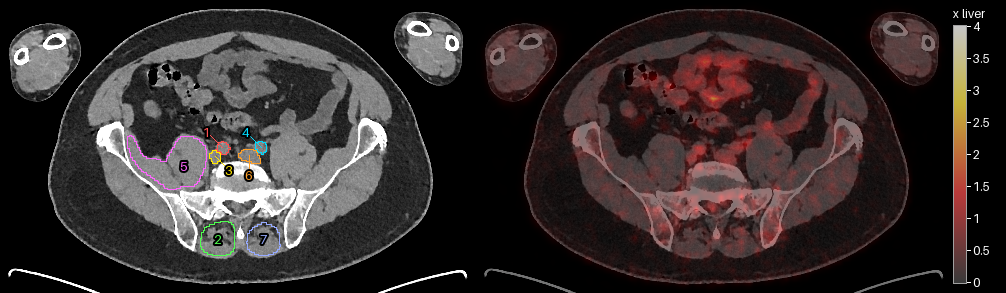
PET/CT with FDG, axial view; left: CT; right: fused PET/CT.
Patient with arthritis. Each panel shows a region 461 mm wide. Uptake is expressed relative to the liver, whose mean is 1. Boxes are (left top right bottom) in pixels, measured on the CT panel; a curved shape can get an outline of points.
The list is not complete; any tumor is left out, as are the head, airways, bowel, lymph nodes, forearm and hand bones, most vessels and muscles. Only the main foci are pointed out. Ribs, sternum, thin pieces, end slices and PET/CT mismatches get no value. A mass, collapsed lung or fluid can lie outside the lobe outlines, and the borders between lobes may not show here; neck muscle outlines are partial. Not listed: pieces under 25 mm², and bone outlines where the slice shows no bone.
Pelvic level.
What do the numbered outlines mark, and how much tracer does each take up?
1: right iliac artery
2: right deep back muscles, mean uptake 0.2 times the liver's
3: right iliac vein
4: left iliac artery
5: right iliopsoas, mean uptake 0.2 times the liver's
6: left iliac vein, mean uptake 0.8 times the liver's
7: left deep back muscles, mean uptake 0.4 times the liver's
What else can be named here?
Left gluteus medius: (309 152 380 228); mean uptake 0.3 times the liver's
Right gluteus medius: outline 103,153 114,156 130,175 162,202 173,221 170,228 164,228 130,208 109,188 101,164; mean uptake 0.2 times the liver's
Left iliopsoas: (269 124 356 186); mean uptake 0.2 times the liver's
Left ilium: outline 362,117 380,121 386,131 386,143 383,148 374,146 369,153 338,172 310,206 300,243 287,248 284,220 295,203 298,190 315,190 323,186 353,156; mean uptake 0.5 times the liver's
Right ilium: outline 115,120 122,123 126,154 138,170 164,192 178,194 188,210 197,226 194,249 179,243 166,201 115,154 99,145 96,140 99,128; mean uptake 0.5 times the liver's
Sacrum: (179 183 295 232); mean uptake 0.5 times the liver's
Vertebra: (219 163 264 176)